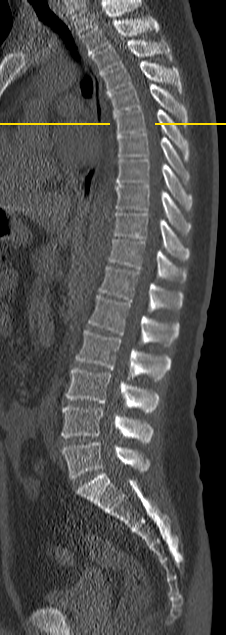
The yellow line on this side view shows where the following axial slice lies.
The line runs through the body of T6.
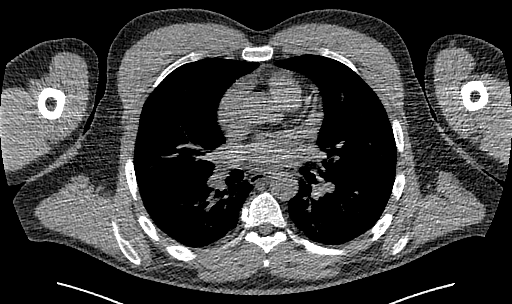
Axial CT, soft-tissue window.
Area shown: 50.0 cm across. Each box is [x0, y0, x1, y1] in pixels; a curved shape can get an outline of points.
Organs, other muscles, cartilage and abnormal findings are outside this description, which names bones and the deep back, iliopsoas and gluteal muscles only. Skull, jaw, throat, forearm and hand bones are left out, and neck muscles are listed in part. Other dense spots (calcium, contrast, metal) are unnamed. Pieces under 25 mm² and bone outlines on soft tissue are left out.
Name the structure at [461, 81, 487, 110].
Left humerus.
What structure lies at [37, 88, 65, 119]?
Right humerus.
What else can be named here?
Left deep back muscles: [272, 244, 316, 270]
Left 4th rib: [392, 120, 402, 149]
Left 6th rib: [372, 215, 390, 239]
Right 5th rib: [140, 217, 157, 239]
Right deep back muscles: [218, 244, 262, 270]
Left scapula: [394, 239, 405, 251]
Left 3rd rib: [334, 57, 357, 73]
Right scapula: [114, 226, 139, 263]
T6 vertebra: [248, 194, 283, 226] and [246, 234, 285, 251]
Left 7th rib: [299, 240, 340, 254]
Right 3rd rib: [154, 58, 186, 86]
Right 6th rib: [167, 246, 194, 260]
Left 5th rib: [392, 175, 404, 199]
Right 4th rib: [126, 160, 136, 197]
Sternum: [242, 46, 272, 61]